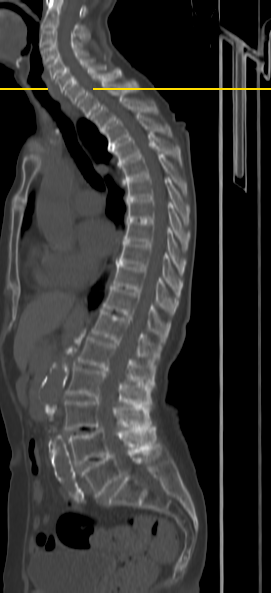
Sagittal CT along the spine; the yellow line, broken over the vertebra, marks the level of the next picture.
The line crosses the C7 vertebral body.
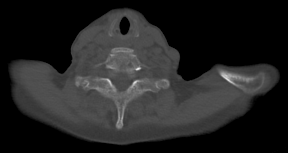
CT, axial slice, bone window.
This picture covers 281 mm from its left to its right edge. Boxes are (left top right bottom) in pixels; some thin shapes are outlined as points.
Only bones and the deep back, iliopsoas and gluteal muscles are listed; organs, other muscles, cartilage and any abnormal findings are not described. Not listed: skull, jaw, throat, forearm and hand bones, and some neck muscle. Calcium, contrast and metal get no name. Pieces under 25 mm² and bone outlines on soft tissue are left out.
Structures:
- Part of C6: (112 47 132 53)
- C7 vertebra: (103 53 144 72)
- Part of T1: outline 95,77 109,79 118,92 124,92 136,79 142,78 154,80 159,89 144,91 129,100 123,110 122,125 118,128 115,101 94,88 83,88 88,79
- Left 1st rib: (156 79 168 87)
- Right 1st rib: (76 76 90 85)
- Left clavicle: (220 69 260 89)
- Left deep back muscles: (127 98 148 122)
- Right deep back muscles: (89 94 113 119)